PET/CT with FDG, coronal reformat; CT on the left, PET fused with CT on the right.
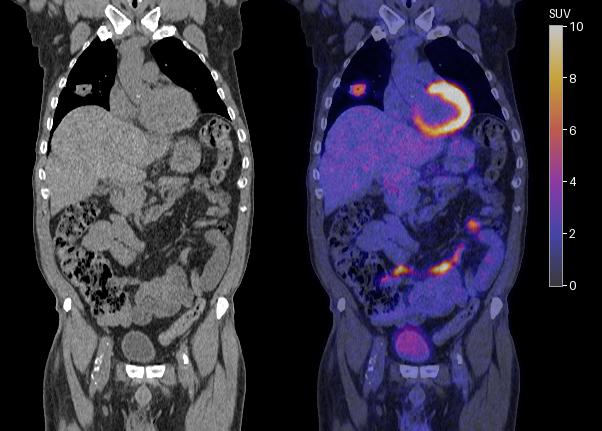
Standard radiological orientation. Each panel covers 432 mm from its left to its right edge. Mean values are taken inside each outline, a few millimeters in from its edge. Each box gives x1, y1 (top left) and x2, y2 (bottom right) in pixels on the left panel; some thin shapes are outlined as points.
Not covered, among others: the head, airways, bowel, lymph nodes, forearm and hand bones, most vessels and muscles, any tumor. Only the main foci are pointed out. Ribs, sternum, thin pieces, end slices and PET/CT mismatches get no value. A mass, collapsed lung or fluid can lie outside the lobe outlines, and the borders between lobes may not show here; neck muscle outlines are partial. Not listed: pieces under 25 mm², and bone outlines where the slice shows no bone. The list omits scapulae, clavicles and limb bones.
The plane lies in the middle of the trunk.
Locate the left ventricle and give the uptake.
At x1=140 y1=92 x2=189 y2=126; SUVmean 3.9.
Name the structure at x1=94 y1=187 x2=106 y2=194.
Gallbladder, SUVmean 1.0.
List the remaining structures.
Right iliac or femoral vein: x1=99 y1=341 x2=112 y2=378; SUVmean 1.3
Right ribs: x1=96 y1=26 x2=109 y2=40 and x1=82 y1=41 x2=88 y2=50 and x1=69 y1=60 x2=75 y2=66 and x1=59 y1=79 x2=64 y2=87 and x1=51 y1=97 x2=56 y2=108 and x1=47 y1=118 x2=51 y2=128 and x1=40 y1=141 x2=46 y2=151 and x1=39 y1=169 x2=44 y2=177 and x1=41 y1=189 x2=48 y2=198
Right middle lobe: x1=89 y1=84 x2=109 y2=108 and x1=60 y1=88 x2=73 y2=95 and x1=66 y1=82 x2=75 y2=85
Left iliac or femoral vein: x1=176 y1=350 x2=186 y2=378; SUVmean 1.4
Portal and splenic vein: x1=102 y1=178 x2=134 y2=188 and x1=160 y1=187 x2=164 y2=190
Left lower lobe: x1=201 y1=99 x2=229 y2=119
Right hip bone: x1=126 y1=364 x2=142 y2=378 and x1=63 y1=296 x2=70 y2=310; SUVmean 1.4
Left iliac or femoral artery: x1=180 y1=343 x2=193 y2=378; SUVmean 1.2
Liver: x1=45 y1=107 x2=170 y2=215; SUVmean 2.5
Right iliac or femoral artery: outline 105,335 109,335 109,340 100,358 97,378 93,379 94,362 98,355 99,345
Pancreas: x1=113 y1=187 x2=144 y2=216 and x1=158 y1=176 x2=189 y2=188; SUVmean 2.0
Myocardium: outline 163,84 179,86 186,90 191,97 196,111 190,125 186,128 172,130 171,132 160,132 143,125 141,109 148,120 157,126 163,127 179,126 187,119 190,113 190,107 185,97 177,91 162,91 161,93 152,91 155,86 162,86; above SUV 10, the top of the scale
Left iliopsoas: x1=191 y1=307 x2=215 y2=376; SUVmean 0.7
Left upper lobe: x1=151 y1=37 x2=219 y2=106; SUVmean 0.5
Aorta: x1=118 y1=45 x2=147 y2=100; SUVmean 1.8
Right upper lobe: x1=66 y1=39 x2=115 y2=83; SUVmean 0.5
Pulmonary artery: x1=141 y1=64 x2=157 y2=81; SUVmean 1.5
Right atrium: x1=108 y1=84 x2=137 y2=119; SUVmean 1.9
Right lower lobe: outline 66,94 76,97 79,101 86,102 79,102 68,108 59,121 55,122 51,130 59,97; SUVmean 0.5
Left ribs: x1=159 y1=26 x2=175 y2=38 and x1=183 y1=41 x2=189 y2=48 and x1=199 y1=54 x2=204 y2=61 and x1=211 y1=71 x2=217 y2=80 and x1=218 y1=88 x2=223 y2=98 and x1=228 y1=109 x2=234 y2=119 and x1=237 y1=129 x2=243 y2=140 and x1=243 y1=156 x2=248 y2=166 and x1=238 y1=178 x2=246 y2=186
Right iliopsoas: x1=71 y1=313 x2=98 y2=370; SUVmean 0.8
Left hip bone: x1=146 y1=365 x2=164 y2=379 and x1=216 y1=296 x2=227 y2=318; SUVmean 1.3
Stomach: x1=168 y1=137 x2=200 y2=171; SUVmean 2.1
A focus of increased uptake lies in the right lung field, in or next to the right upper lobe, at x1=77 y1=82 x2=91 y2=96; peak SUV 6.7 in this picture.
There is increased uptake outside the named organs at x1=193 y1=219 x2=204 y2=231 (peak SUV 7.1 in this picture). Uptake is also increased at x1=154 y1=244 x2=187 y2=276, x1=118 y1=264 x2=138 y2=276, x1=130 y1=335 x2=141 y2=342, x1=108 y1=275 x2=113 y2=280 and x1=127 y1=347 x2=133 y2=349 (highest among them: peak above SUV 10, the top of the scale).